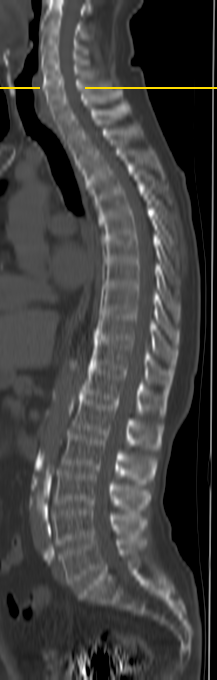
The yellow line on this side view shows where the following axial slice lies.
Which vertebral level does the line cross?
Level: C6.
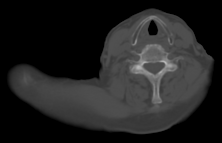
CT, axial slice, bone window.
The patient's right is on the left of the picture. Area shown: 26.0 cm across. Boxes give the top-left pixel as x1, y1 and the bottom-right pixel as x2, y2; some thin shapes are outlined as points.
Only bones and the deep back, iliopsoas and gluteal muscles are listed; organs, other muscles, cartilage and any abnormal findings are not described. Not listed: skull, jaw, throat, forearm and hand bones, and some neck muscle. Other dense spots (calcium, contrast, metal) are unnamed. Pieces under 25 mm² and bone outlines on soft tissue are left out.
Anatomy:
C6 vertebra: outline 156,45 167,53 169,60 175,57 180,59 177,60 176,68 165,72 159,80 160,102 152,101 152,83 144,74 133,73 128,61 137,61 140,58 132,51 140,53 146,46
Left deep back muscles (part): x1=164 y1=83 x2=177 y2=98
Right deep back muscles (part): x1=128 y1=90 x2=143 y2=101